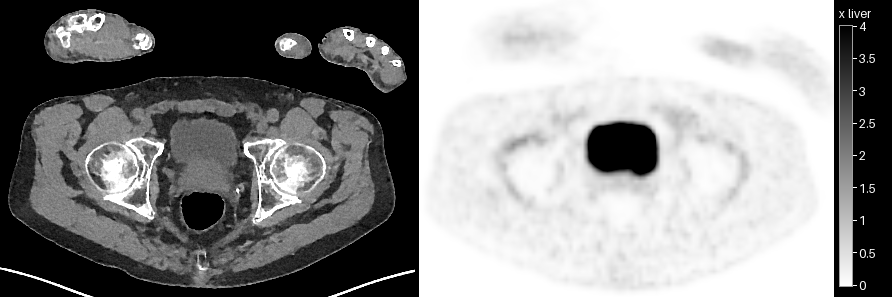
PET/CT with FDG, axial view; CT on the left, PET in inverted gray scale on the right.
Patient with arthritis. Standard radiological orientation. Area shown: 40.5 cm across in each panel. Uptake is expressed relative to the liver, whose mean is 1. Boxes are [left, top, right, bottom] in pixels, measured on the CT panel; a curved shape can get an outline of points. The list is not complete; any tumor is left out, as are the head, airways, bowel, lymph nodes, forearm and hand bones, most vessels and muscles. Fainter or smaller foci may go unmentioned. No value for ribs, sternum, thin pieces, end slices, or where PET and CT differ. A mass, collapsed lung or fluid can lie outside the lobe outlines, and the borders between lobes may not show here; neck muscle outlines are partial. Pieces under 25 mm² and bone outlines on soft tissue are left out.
Pelvis.
Bladder, [171, 119, 236, 168], peak above the display maximum of 4 x liver. Left external iliac or femoral artery at [267, 109, 278, 122]. Right external iliac or femoral artery at [132, 109, 143, 119]. Left external iliac or femoral vein: [256, 118, 268, 133]. The right external iliac or femoral vein is at [141, 115, 152, 129]. Left gluteus maximus outline 364,181 371,187 371,203 357,219 257,266 233,268 224,259 227,252 238,251 264,235 285,231 329,214 345,203: about 0.2 x liver. The right gluteus maximus is at outline 41,183 48,184 62,197 99,217 125,224 172,247 180,254 182,268 173,271 150,265 44,216 35,205 35,192, about 0.3 x liver. The left gluteus medius is at [330, 143, 362, 202], about 0.2 x liver. Right gluteus medius, [35, 123, 71, 191], about 0.2 x liver. Left gluteus minimus at outline 336,132 342,134 343,140 339,171 325,193 316,196 316,190 326,179 332,165 333,137. The right gluteus minimus is at outline 70,135 75,137 74,153 81,174 88,181 94,196 82,188 70,168 64,151. Left iliopsoas muscle [275, 109, 312, 137]: about 0.3 x liver. Right iliopsoas muscle, [96, 107, 134, 136], about 0.3 x liver. The left pelvic bone around the acetabulum is at [242, 140, 301, 222], about 0.2 x liver. Right pelvic bone around the acetabulum [104, 137, 164, 219]: about 0.3 x liver. Coccyx or lowest sacrum: [199, 262, 204, 270]. The left femur is at [270, 142, 327, 194], about 0.1 x liver. Right femur [84, 142, 138, 193]: about 0.1 x liver.